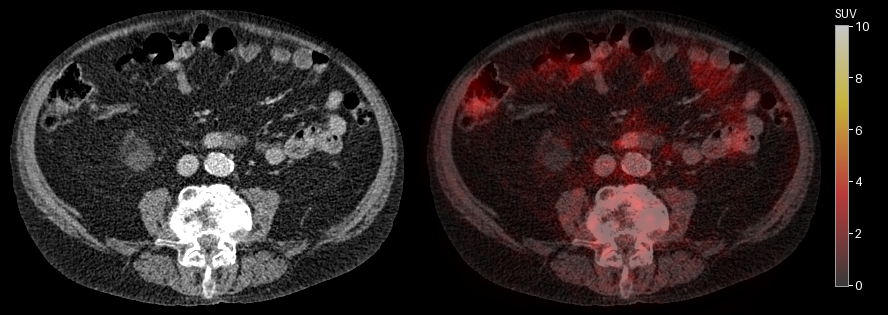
PET/CT with FDG, transverse slice; left: CT; right: fused PET/CT.
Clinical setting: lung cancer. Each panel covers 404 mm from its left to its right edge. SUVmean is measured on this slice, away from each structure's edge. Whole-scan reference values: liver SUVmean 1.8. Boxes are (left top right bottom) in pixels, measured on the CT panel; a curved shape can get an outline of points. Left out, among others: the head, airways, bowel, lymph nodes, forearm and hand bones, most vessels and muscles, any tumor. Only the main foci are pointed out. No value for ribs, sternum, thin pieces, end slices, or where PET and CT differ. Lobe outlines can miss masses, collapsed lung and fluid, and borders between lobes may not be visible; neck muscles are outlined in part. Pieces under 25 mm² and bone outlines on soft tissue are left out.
Abdominal level.
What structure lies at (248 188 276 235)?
Left psoas, SUVmean 1.1.
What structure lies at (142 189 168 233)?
Right psoas, SUVmean 1.2.
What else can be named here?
Left deep back muscles: (219 253 282 292); SUVmean 0.8
Right deep back muscles: (137 253 199 293); SUVmean 0.8
Aorta: (203 153 233 176); SUVmean 1.5, below the liver
Vertebrae (parts of two levels): (156 189 239 265) and (186 251 204 265) and (212 251 228 267) and (202 268 215 296); SUVmean 1.6
Inferior vena cava: (177 154 198 175); SUVmean 1.7, similar to the liver